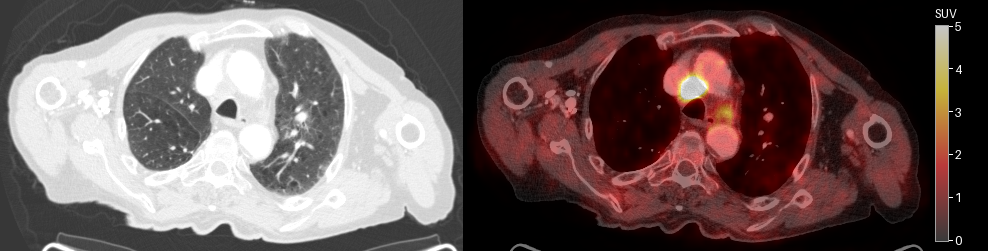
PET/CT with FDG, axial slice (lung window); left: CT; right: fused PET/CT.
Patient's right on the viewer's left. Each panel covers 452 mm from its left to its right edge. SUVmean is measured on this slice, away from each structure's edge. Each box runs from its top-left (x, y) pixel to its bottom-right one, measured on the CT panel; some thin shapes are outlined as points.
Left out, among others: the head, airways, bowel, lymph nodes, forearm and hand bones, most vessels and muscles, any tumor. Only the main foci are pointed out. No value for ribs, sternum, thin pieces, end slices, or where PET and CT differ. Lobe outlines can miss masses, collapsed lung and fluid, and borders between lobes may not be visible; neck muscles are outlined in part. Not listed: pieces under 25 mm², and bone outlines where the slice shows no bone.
Chest.
| Structure | Location | Uptake |
|---|---|---|
| right lower lobe | (122, 92) to (203, 169) | SUVmean 0.5 |
| left upper lobe | (250, 33) to (343, 196) | SUVmean 0.6 |
| right upper lobe | (126, 37) to (211, 139) | SUVmean 0.5 |
| aorta | (227, 50) to (263, 94) and (239, 124) to (271, 157) | SUVmean 1.6 |
| left deep back muscles | (219, 187) to (252, 210) | SUVmean 0.6 |
| right deep back muscles | (179, 181) to (211, 203) | SUVmean 0.7 |
| left humerus | (396, 114) to (424, 148) | SUVmean 0.4 |
| right humerus | (36, 77) to (65, 109) | SUVmean 0.5 |
| left scapula | outline (335, 188) (344, 195) (344, 201) (338, 207) (324, 204) (296, 227) (282, 230) (283, 226) (306, 217) | SUVmean 1.0 |
| right scapula | outline (94, 139) (100, 141) (113, 175) (132, 193) (142, 193) (147, 197) (153, 211) (150, 211) (140, 198) (129, 194) (110, 175) (100, 154) (88, 153) (85, 150) (84, 142) | - |
| sternum | (216, 21) to (269, 39) | - |
| vertebrae (parts of two levels) | (215, 132) to (232, 139) and (181, 143) to (249, 193) and (209, 204) to (214, 210) | SUVmean 1.1 |
| right ribs | (125, 54) to (146, 82) and (119, 119) to (125, 138) and outline (200, 151) (202, 160) (188, 167) (182, 175) (162, 183) (150, 184) (147, 181) (147, 178) (156, 173) (184, 165) and (122, 156) to (136, 173) | - |
| left ribs | (344, 78) to (350, 128) and (326, 155) to (340, 180) and (238, 157) to (247, 172) and (279, 197) to (308, 210) | - |
A focus of increased uptake lies in the chest, near the midline, next to the aorta, at (211, 74) to (239, 101); peak above SUV 5, the top of the scale. A focus of increased uptake lies in the chest, left of the midline, at (253, 107) to (264, 118); peak SUV 3.3 in this picture.